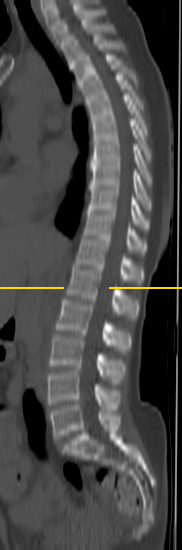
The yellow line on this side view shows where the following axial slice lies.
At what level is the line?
Level: L1.
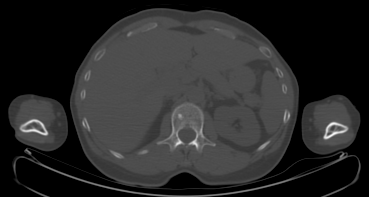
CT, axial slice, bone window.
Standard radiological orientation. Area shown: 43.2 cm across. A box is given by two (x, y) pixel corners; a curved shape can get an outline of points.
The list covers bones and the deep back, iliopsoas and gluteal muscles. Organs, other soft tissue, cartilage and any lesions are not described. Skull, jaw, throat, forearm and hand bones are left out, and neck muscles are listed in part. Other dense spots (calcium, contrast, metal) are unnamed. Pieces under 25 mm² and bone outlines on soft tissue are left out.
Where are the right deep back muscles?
At (128, 148)-(181, 171).
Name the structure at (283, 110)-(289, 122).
Left 10th rib.
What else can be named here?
L1 vertebra: (157, 103)-(214, 151)
Right psoas: (162, 118)-(167, 134)
Left deep back muscles: (192, 147)-(245, 173)
Right 11th rib: (110, 151)-(122, 158)
Left 7th rib: (260, 47)-(271, 57)
Right 9th rib: (81, 90)-(84, 99)
Left 9th rib: (282, 85)-(286, 93)
Right 8th rib: (85, 71)-(89, 80)
Left 8th rib: (276, 68)-(282, 77)
Right 7th rib: (94, 50)-(104, 60)
Left psoas: (206, 118)-(214, 136)
Left humerus: (323, 121)-(347, 139)
Right 12th rib: (138, 151)-(147, 154)
Right humerus: (20, 118)-(47, 135)
Left 11th rib: (258, 141)-(269, 150)
Right 10th rib: (83, 118)-(89, 131)